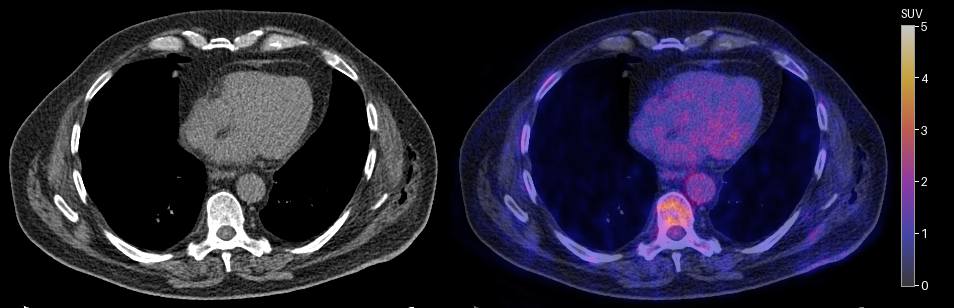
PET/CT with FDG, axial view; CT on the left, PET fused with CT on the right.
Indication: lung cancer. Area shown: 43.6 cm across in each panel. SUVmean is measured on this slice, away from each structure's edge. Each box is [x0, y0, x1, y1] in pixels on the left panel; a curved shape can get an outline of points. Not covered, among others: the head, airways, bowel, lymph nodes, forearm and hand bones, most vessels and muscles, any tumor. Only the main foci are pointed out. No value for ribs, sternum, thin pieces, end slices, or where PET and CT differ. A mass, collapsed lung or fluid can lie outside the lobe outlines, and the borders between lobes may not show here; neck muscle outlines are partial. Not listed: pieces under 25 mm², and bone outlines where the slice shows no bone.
Thoracic level.
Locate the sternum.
At [204, 38, 233, 49].
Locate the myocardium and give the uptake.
Outline 289,77 303,78 313,87 313,117 293,153 280,159 267,159 263,152 286,143 303,119 309,102 306,87 300,83 287,85 259,113 244,117 236,125 234,118 264,90; SUVmean about 1.2.
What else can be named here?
Vertebrae (parts of two levels): [192, 192, 262, 259] and [223, 252, 230, 268]; SUVmean about 2.3
Left upper lobe: [320, 70, 367, 128]; SUVmean about 0.3
Right ventricle: [215, 70, 288, 119]; SUVmean about 1.4
Right scapula: [54, 195, 77, 221]
Left deep back muscles: [232, 252, 282, 274]; SUVmean about 0.6
Left ventricle: [237, 84, 308, 153]; SUVmean about 1.6
Right atrium: [180, 95, 231, 149]; SUVmean about 1.2
Left lower lobe: [260, 120, 368, 240]; SUVmean about 0.4
Right middle lobe: [80, 55, 180, 146]; SUVmean about 0.2
Left atrium: [211, 129, 260, 163]; SUVmean about 1.6
Right deep back muscles: [172, 254, 222, 279]; SUVmean about 0.8
Right ribs: [86, 72, 109, 100] and [72, 124, 79, 154] and [74, 170, 85, 203] and outline 107,234 140,252 173,256 148,262 132,259 121,251 and [187, 243, 193, 252]
Aorta: [237, 174, 265, 202]; SUVmean about 1.6
Left scapula: [373, 194, 386, 208]
Right lower lobe: [80, 132, 205, 250]; SUVmean about 0.3
Left ribs: [329, 55, 357, 80] and [368, 104, 376, 129] and [364, 150, 374, 179] and outline 344,214 347,216 339,228 319,248 302,253 291,251 313,243 333,227 and [261, 239, 271, 251]